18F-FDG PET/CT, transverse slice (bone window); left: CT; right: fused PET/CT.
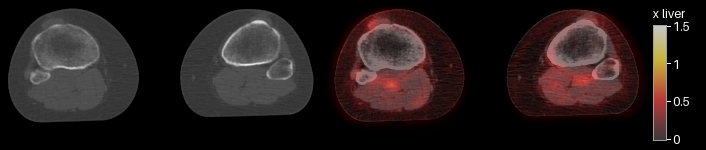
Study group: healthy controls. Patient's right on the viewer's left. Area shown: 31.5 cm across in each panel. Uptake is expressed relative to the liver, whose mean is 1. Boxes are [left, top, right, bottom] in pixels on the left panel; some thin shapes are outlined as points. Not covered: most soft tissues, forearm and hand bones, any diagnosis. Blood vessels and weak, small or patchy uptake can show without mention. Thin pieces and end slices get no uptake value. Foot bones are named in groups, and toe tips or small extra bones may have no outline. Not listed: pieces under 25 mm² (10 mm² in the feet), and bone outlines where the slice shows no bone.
At or near the knees.
On this slice:
- Left fibula: [266, 58, 292, 79]; about 0.2 x liver
- Right fibula: [29, 68, 51, 84]
- Left tibia: [221, 19, 280, 67]; about 0.1 x liver
- Right tibia: [32, 23, 98, 72]; about 0.1 x liver